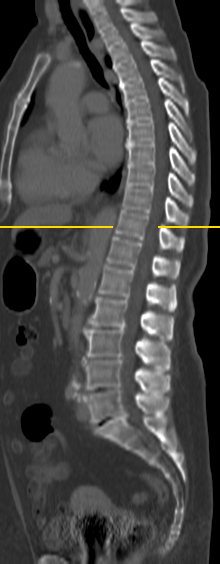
Sagittal CT along the spine; the yellow line, broken over the vertebra, marks the level of the next picture.
Level: T11.
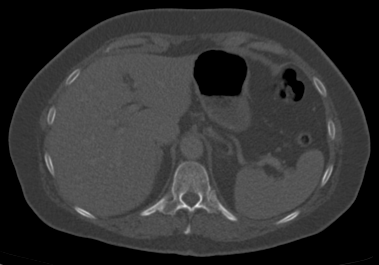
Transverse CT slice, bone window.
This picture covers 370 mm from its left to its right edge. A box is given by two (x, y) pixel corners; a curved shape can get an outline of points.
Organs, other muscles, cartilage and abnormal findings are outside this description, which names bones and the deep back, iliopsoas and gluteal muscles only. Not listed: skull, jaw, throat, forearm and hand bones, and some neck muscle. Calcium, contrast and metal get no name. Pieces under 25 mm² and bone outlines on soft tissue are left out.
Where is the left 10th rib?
At (276, 211)-(298, 223).
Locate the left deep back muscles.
At (194, 213)-(244, 240).
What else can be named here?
Right 9th rib: (45, 154)-(53, 175)
Left 9th rib: (320, 165)-(332, 186)
Right 10th rib: (76, 207)-(95, 218)
T11 vertebra: (162, 162)-(216, 215)
Left 8th rib: (328, 121)-(333, 140)
Right 7th rib: (66, 70)-(79, 84)
Right deep back muscles: (123, 214)-(184, 235)
Left 11th rib: (211, 193)-(236, 220)
Right 8th rib: (48, 107)-(55, 124)
Right 11th rib: (141, 195)-(168, 215)
Left 7th rib: (314, 77)-(326, 96)
Part of T10: (185, 225)-(189, 233)